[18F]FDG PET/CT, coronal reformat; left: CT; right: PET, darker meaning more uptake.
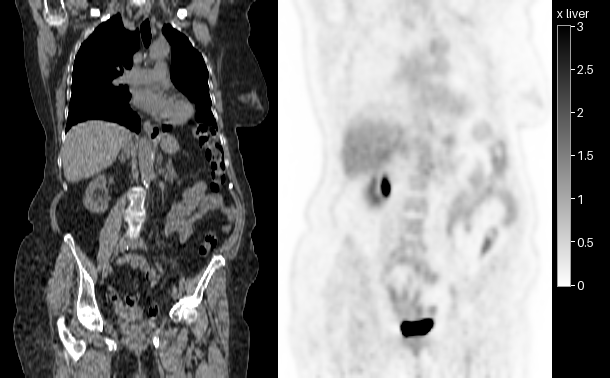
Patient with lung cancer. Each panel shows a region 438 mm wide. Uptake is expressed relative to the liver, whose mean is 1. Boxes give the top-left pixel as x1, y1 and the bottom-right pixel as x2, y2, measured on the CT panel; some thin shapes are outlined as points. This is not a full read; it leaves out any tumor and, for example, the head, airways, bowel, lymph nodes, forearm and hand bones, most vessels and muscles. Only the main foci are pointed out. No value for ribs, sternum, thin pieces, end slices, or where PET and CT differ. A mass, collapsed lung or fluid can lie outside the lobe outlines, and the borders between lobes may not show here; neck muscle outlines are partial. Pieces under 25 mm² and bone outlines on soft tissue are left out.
The plane lies in the middle of the trunk.
[{"structure": "left adrenal gland", "location": "x1=158 y1=153 x2=163 y2=174"}, {"structure": "right adrenal gland", "location": "x1=119 y1=156 x2=124 y2=161"}, {"structure": "urinary bladder", "location": "x1=119 y1=319 x2=155 y2=330", "uptake": "peak above 3 times the liver's mean, the top of the scale"}, {"structure": "right kidney", "location": "x1=83 y1=175 x2=107 y2=211", "uptake": "mean uptake 1.1 times the liver's"}, {"structure": "liver", "location": "x1=62 y1=122 x2=129 y2=180", "uptake": "here 1.1 times the whole liver's mean"}, {"structure": "left lower lobe", "location": "x1=163 y1=125 x2=171 y2=130"}, {"structure": "right lower lobe", "location": "x1=66 y1=78 x2=139 y2=133", "uptake": "mean uptake 0.4 times the liver's"}, {"structure": "right middle lobe", "location": "outline 73,72 99,72 100,75 108,75 109,78 112,78 112,86 126,87 126,93 123,96 120,93 112,93 111,90 105,90 104,86 95,83 94,80 82,80 81,77 75,77 73,80"}, {"structure": "left upper lobe", "location": "x1=163 y1=25 x2=215 y2=124", "uptake": "mean uptake 0.2 times the liver's"}, {"structure": "right upper lobe", "location": "x1=73 y1=16 x2=139 y2=77", "uptake": "mean uptake 0.2 times the liver's"}, {"structure": "pancreas", "location": "x1=166 y1=169 x2=176 y2=180"}, {"structure": "stomach", "location": "x1=160 y1=134 x2=178 y2=152", "uptake": "mean uptake 0.8 times the liver's"}, {"structure": "myocardium", "location": "outline 170,97 184,97 192,106 191,118 185,121 184,124 166,124 165,121 162,121 162,116 163,119 181,119 182,116 186,115 186,106 182,102 177,102 176,99 170,99"}, {"structure": "left atrium", "location": "x1=134 y1=87 x2=168 y2=115", "uptake": "mean uptake 0.7 times the liver's"}, {"structure": "left ventricle", "location": "x1=163 y1=100 x2=186 y2=118", "uptake": "mean uptake 0.7 times the liver's"}, {"structure": "aorta", "location": "x1=138 y1=137 x2=153 y2=186 and x1=149 y1=41 x2=169 y2=58", "uptake": "mean uptake 0.9 times the liver's"}, {"structure": "left common iliac artery", "location": "x1=139 y1=237 x2=146 y2=249"}, {"structure": "left external iliac artery", "location": "x1=173 y1=284 x2=176 y2=290"}, {"structure": "right iliac artery", "location": "outline 122,247 125,247 125,249 121,253 120,258 118,258 115,262 113,268 111,268 109,271 107,266 110,265 111,259 113,259 114,256 118,255 119,250 121,250"}, {"structure": "left common iliac vein", "location": "x1=129 y1=237 x2=138 y2=249"}, {"structure": "left external iliac or femoral vein", "location": "x1=171 y1=291 x2=177 y2=299"}, {"structure": "right iliac vein", "location": "outline 120,237 127,237 125,246 122,246 121,249 118,250 117,255 114,255 112,258 117,244 119,243 and x1=103 y1=266 x2=108 y2=277"}, {"structure": "inferior vena cava", "location": "x1=122 y1=134 x2=131 y2=155"}, {"structure": "portal and splenic vein", "location": "x1=166 y1=162 x2=172 y2=168"}, {"structure": "pulmonary artery", "location": "x1=123 y1=62 x2=166 y2=83", "uptake": "mean uptake 0.7 times the liver's"}, {"structure": "right gluteus maximus", "location": "x1=48 y1=294 x2=52 y2=308"}, {"structure": "left gluteus medius", "location": "x1=220 y1=281 x2=222 y2=293"}, {"structure": "right gluteus medius", "location": "x1=49 y1=244 x2=73 y2=311", "uptake": "mean uptake 0.4 times the liver's"}, {"structure": "left gluteus minimus", "location": "x1=207 y1=272 x2=220 y2=305", "uptake": "mean uptake 0.3 times the liver's"}, {"structure": "right gluteus minimus", "location": "x1=70 y1=272 x2=78 y2=311"}, {"structure": "left iliopsoas", "location": "x1=179 y1=266 x2=207 y2=296 and x1=194 y1=316 x2=206 y2=340", "uptake": "mean uptake 0.3 times the liver's"}, {"structure": "right iliopsoas", "location": "outline 116,200 123,200 118,236 107,265 100,268 96,277 92,280 82,265 78,250 84,253 89,261 93,262 94,266 97,265 100,237 109,212 115,205", "uptake": "mean uptake 0.5 times the liver's"}, {"structure": "left ilium and acetabulum", "location": "outline 214,256 222,256 224,265 215,268 210,275 202,291 200,302 190,302 186,306 184,318 180,318 179,321 172,321 169,312 175,303 178,303 183,297 193,296", "uptake": "mean uptake 0.4 times the liver's"}, {"structure": "left inferior pubic (ischiopubic) ramus", "location": "x1=153 y1=334 x2=158 y2=346"}, {"structure": "right ilium and acetabulum", "location": "outline 65,234 70,234 72,237 81,265 91,278 94,287 94,299 102,319 102,330 90,330 78,318 77,303 81,275 78,262 70,247 65,243", "uptake": "mean uptake 0.5 times the liver's"}, {"structure": "right inferior pubic (ischiopubic) ramus and ischium", "location": "x1=105 y1=341 x2=115 y2=349"}, {"structure": "left clavicle", "location": "x1=178 y1=9 x2=186 y2=18"}, {"structure": "right clavicle", "location": "x1=92 y1=9 x2=98 y2=15"}, {"structure": "left femur", "location": "x1=183 y1=306 x2=197 y2=321"}, {"structure": "right femur", "location": "x1=58 y1=319 x2=85 y2=361", "uptake": "mean uptake 0.5 times the liver's"}, {"structure": "right humerus", "location": "x1=45 y1=0 x2=66 y2=24", "uptake": "mean uptake 0.2 times the liver's"}, {"structure": "vertebrae (parts of four levels)", "location": "x1=134 y1=0 x2=144 y2=2 and x1=133 y1=187 x2=141 y2=190 and x1=126 y1=194 x2=144 y2=215 and x1=127 y1=219 x2=143 y2=236"}, {"structure": "right ribs", "location": "x1=101 y1=16 x2=109 y2=21 and x1=85 y1=31 x2=91 y2=36 and x1=75 y1=44 x2=79 y2=52 and x1=70 y1=56 x2=74 y2=61 and x1=68 y1=66 x2=72 y2=71 and x1=67 y1=78 x2=71 y2=83 and x1=67 y1=91 x2=70 y2=99 and x1=65 y1=109 x2=67 y2=118 and x1=62 y1=131 x2=64 y2=143 and x1=58 y1=156 x2=60 y2=165 and x1=63 y1=184 x2=66 y2=190"}, {"structure": "left ribs", "location": "x1=171 y1=22 x2=179 y2=30 and x1=188 y1=37 x2=193 y2=46 and x1=203 y1=56 x2=206 y2=61 and x1=207 y1=66 x2=211 y2=74 and x1=208 y1=81 x2=211 y2=86 and x1=210 y1=94 x2=214 y2=102 and x1=212 y1=109 x2=217 y2=121 and x1=220 y1=134 x2=224 y2=143 and x1=226 y1=159 x2=228 y2=165 and x1=229 y1=184 x2=232 y2=190"}]
On PET there is increased uptake at x1=103 y1=178 x2=112 y2=196, in or next to the right kidney (peak above 3 times the liver's mean, the top of the scale).